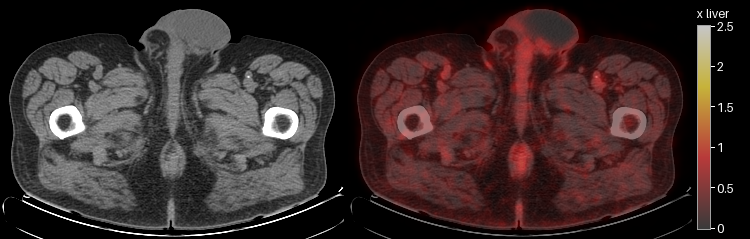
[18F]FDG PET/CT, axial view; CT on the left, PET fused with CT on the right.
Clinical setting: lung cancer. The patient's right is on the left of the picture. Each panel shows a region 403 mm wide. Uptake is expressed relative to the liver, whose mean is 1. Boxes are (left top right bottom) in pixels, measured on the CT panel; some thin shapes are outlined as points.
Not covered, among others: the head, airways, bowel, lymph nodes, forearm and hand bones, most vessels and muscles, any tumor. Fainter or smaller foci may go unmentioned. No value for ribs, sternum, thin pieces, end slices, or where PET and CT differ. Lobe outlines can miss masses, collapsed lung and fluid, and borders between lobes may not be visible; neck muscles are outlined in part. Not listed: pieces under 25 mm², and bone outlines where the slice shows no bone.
Level of the upper thighs, below the pelvic bones.
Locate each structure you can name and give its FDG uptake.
| Structure | Location | Uptake |
|---|---|---|
| left gluteus maximus | (210 151 300 210) | mean uptake 0.3 times the liver's |
| right gluteus maximus | (40 152 132 207) | mean uptake 0.3 times the liver's |
| left femur | (262 107 298 138) | mean uptake 0.3 times the liver's |
| right femur | (49 106 85 138) | mean uptake 0.3 times the liver's |